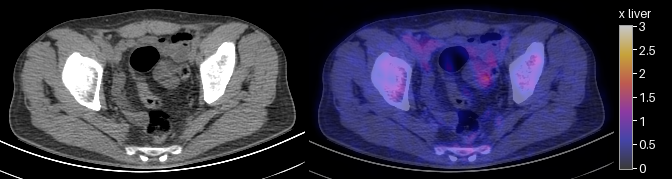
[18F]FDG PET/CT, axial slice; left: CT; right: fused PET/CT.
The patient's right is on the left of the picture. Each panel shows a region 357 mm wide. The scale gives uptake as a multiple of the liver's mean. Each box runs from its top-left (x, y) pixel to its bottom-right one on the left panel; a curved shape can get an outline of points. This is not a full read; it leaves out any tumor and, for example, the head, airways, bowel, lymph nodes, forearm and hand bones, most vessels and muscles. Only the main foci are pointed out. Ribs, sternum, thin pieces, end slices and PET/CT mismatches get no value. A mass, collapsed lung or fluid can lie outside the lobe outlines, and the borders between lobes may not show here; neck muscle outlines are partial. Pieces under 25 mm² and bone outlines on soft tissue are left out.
The slice passes through the pelvis.
Structures:
Left external iliac artery: (192, 39) to (199, 48)
Right external iliac or femoral artery: (94, 37) to (103, 46)
Left external iliac vein: (189, 47) to (195, 62)
Right external iliac or femoral vein: (102, 44) to (111, 61)
Left gluteus maximus: (187, 101) to (267, 155); mean uptake 0.4 times the liver's
Right gluteus maximus: (32, 108) to (124, 158); mean uptake 0.4 times the liver's
Left gluteus medius: (224, 41) to (274, 108); mean uptake 0.4 times the liver's
Right gluteus medius: (22, 56) to (54, 111); mean uptake 0.4 times the liver's
Left gluteus minimus: (227, 39) to (249, 95); mean uptake 0.4 times the liver's
Right gluteus minimus: (45, 57) to (75, 103); mean uptake 0.5 times the liver's
Left iliopsoas: (198, 25) to (238, 58); mean uptake 0.4 times the liver's
Right iliopsoas: (58, 31) to (101, 60); mean uptake 0.5 times the liver's
Left ilium: (201, 42) to (234, 102); mean uptake 0.8 times the liver's
Right ilium and acetabulum: (63, 53) to (101, 110); mean uptake 0.8 times the liver's
Sacrum: (126, 146) to (180, 160)